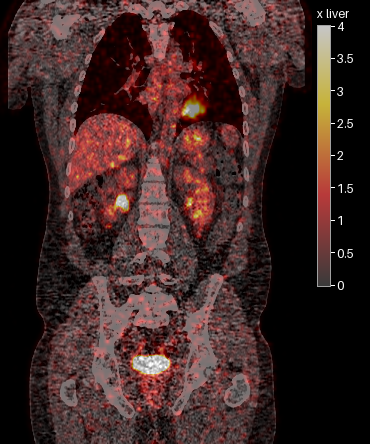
FDG PET/CT, coronal slice; PET fused with CT.
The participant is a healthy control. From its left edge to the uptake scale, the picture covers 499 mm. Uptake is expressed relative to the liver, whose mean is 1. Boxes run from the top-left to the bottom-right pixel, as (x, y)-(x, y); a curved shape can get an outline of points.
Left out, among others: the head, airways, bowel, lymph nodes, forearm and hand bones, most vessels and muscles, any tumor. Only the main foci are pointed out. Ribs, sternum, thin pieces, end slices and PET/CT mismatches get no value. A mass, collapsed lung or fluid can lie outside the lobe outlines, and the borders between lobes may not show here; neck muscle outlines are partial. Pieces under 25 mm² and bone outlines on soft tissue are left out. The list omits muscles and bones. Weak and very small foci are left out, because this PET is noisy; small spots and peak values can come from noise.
The plane lies in the middle of the trunk.
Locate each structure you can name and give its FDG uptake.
Right adrenal gland at (136, 148)-(139, 157). Left kidney (174, 166)-(213, 225): mean uptake 1.5 times the liver's. Right kidney, (114, 166)-(135, 187) and (104, 199)-(120, 222) and (107, 182)-(113, 191), mean uptake 1.3 times the liver's. The liver is at (69, 114)-(142, 191), here 1.1 times the whole liver's mean away from the foci. Left lower lobe, (175, 88)-(242, 134), mean uptake 0.7 times the liver's. The right lower lobe is at (75, 85)-(151, 138) and (122, 78)-(125, 81), mean uptake 0.4 times the liver's. Right middle lobe at (82, 78)-(122, 87). Left upper lobe, (172, 10)-(240, 107), mean uptake 0.4 times the liver's. The right upper lobe is at (84, 13)-(150, 80) and (136, 67)-(139, 69), mean uptake 0.3 times the liver's. Pancreas (190, 155)-(212, 172): mean uptake 0.7 times the liver's. Spleen, (222, 125)-(237, 147), mean uptake 0.7 times the liver's. The stomach is at (177, 126)-(209, 154), mean uptake 1.4 times the liver's; in or next to it: peak uptake 4.0 times the liver's mean. The aorta is at (159, 91)-(177, 163) and (168, 48)-(182, 80), mean uptake 0.8 times the liver's. Pulmonary artery at (181, 62)-(190, 71).
Increased uptake in or close to the left kidney lies at (186, 198)-(192, 207), (193, 210)-(203, 217) and (202, 188)-(207, 191); brightest of these: peak uptake 3.7 times the liver's mean. Increased uptake in or close to the right kidney lies at (109, 211)-(111, 213) and (113, 193)-(128, 210); brightest of these: peak above 4 times the liver's mean, the top of the scale.
A focus of increased uptake lies over the liver, at (110, 163)-(113, 166); peak uptake 3.3 times the liver's mean. Focal uptake over the liver, at (118, 155)-(125, 159): peak uptake 2.7 times the liver's mean.
There is increased uptake at (131, 355)-(169, 374) (peak above 4 times the liver's mean, the top of the scale).